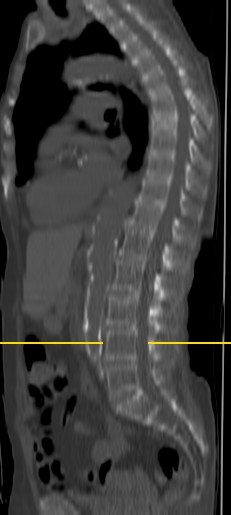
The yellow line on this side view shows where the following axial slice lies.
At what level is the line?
Level: L4.
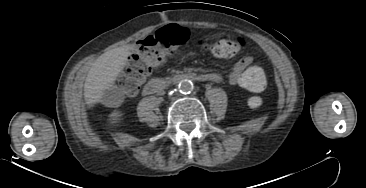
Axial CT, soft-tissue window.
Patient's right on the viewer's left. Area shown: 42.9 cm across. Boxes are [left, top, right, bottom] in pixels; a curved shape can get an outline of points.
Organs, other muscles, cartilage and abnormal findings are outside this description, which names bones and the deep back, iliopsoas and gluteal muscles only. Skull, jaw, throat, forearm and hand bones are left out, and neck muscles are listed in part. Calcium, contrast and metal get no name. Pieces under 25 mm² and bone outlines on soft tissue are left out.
L4: outline 183,98 198,100 204,108 207,122 221,130 204,136 195,134 190,139 190,157 187,140 182,135 178,142 165,135 150,139 166,130 169,108. Left paraspinal muscles: [194, 135, 240, 164]. The right paraspinal muscles are at [135, 144, 186, 170]. Left psoas muscle at [206, 88, 226, 120]. Right psoas muscle: [138, 96, 162, 125].